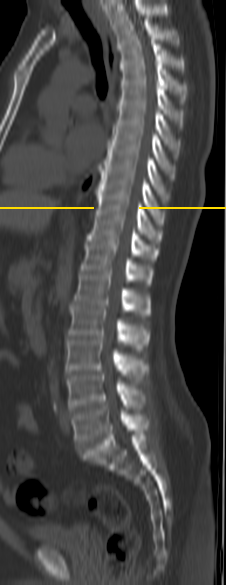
The yellow line on this side view shows where the following axial slice lies.
The line runs through the body of T10.
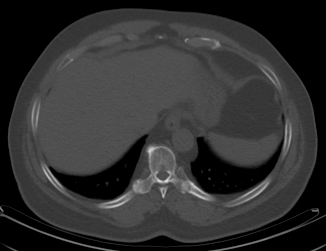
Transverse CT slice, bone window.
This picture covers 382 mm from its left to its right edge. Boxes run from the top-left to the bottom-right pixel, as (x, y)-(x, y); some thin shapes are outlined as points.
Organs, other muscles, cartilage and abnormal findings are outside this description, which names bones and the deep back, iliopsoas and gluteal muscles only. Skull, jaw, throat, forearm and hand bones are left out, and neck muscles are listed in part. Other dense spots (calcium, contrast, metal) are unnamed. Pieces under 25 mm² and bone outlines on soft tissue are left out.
[{"structure": "part of T9", "location": "(159, 187)-(167, 196)"}, {"structure": "T10 vertebra", "location": "(141, 146)-(184, 193)"}, {"structure": "left 7th rib", "location": "(258, 62)-(281, 90)"}, {"structure": "left 8th rib", "location": "(282, 122)-(290, 158)"}, {"structure": "left 9th rib", "location": "outline (266, 180) (268, 181) (266, 186) (252, 198) (234, 206) (225, 205) (253, 190)"}, {"structure": "left 10th rib", "location": "outline (178, 167) (199, 189) (215, 199) (213, 201) (203, 199) (189, 192) (188, 182) (182, 180) (177, 173)"}, {"structure": "right 7th rib", "location": "(58, 54)-(71, 69)"}, {"structure": "right 8th rib", "location": "(32, 101)-(39, 133)"}, {"structure": "right 9th rib", "location": "(40, 162)-(73, 199)"}, {"structure": "right 10th rib", "location": "outline (140, 178) (144, 178) (139, 186) (138, 193) (129, 200) (114, 207) (100, 205) (116, 200) (127, 193)"}, {"structure": "left deep back muscles", "location": "(167, 188)-(209, 221)"}, {"structure": "right deep back muscles", "location": "(115, 189)-(159, 222)"}]